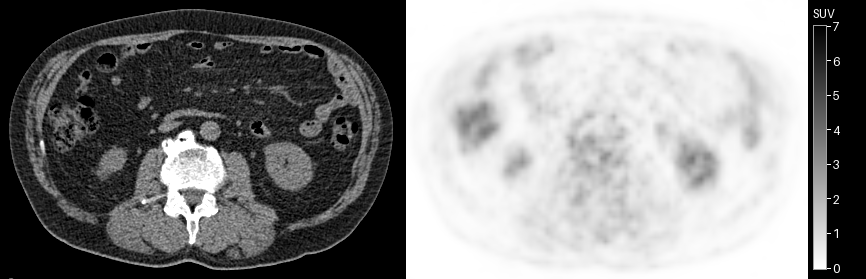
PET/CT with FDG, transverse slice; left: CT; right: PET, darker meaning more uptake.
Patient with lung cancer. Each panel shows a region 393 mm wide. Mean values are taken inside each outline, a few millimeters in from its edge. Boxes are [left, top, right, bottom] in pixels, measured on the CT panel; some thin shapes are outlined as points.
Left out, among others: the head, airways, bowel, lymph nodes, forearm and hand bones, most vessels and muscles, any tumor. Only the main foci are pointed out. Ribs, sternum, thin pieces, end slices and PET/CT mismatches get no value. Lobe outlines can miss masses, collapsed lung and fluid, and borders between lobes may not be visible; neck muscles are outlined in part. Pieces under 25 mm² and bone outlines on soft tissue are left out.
Abdomen.
The left kidney is at [264, 142, 312, 190], mean SUV 2.3. Right kidney [96, 148, 125, 175]: mean SUV 2.2. Aorta, [200, 120, 220, 139], mean SUV 1.4. IVC at [160, 122, 177, 132]. The left paraspinal muscles are at [201, 208, 269, 252], mean SUV 0.8. The right paraspinal muscles are at [112, 207, 183, 249], mean SUV 0.8. Left psoas muscle, [224, 153, 251, 198], mean SUV 0.8. Right psoas muscle, [136, 150, 160, 193], mean SUV 0.8. The vertebrae (parts of two levels) are at [164, 143, 223, 215] and [143, 196, 158, 202] and outline 181,202 185,203 190,214 194,214 195,208 201,203 209,211 209,215 201,215 197,219 197,232 192,242 186,217 179,212 172,213 175,205, mean SUV 1.8.